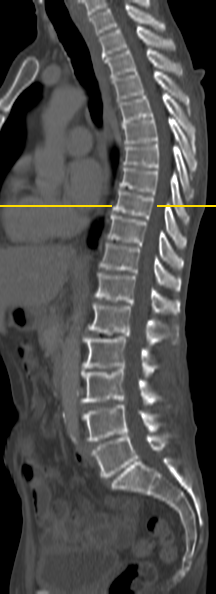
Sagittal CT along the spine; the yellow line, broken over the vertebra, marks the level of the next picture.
The line runs through the body of T9.
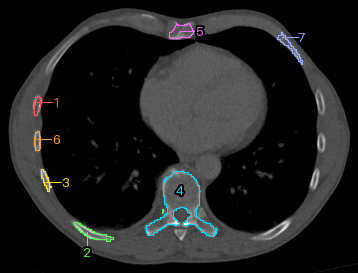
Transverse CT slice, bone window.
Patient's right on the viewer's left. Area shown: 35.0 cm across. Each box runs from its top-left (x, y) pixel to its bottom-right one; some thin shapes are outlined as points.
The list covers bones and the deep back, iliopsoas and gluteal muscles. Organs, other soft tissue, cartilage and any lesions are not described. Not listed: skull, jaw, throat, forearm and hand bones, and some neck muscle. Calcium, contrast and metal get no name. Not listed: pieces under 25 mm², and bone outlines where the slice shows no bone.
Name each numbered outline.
1: right rib 6
2: right rib 9
3: right rib 8
4: T9
5: sternum
6: right rib 7
7: left rib 5
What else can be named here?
Part of T8: (175, 229) to (186, 239)
Left rib 6: (315, 89) to (323, 115)
Left rib 7: (317, 134) to (323, 151)
Left rib 8: (309, 169) to (319, 190)
Left rib 9: (251, 220) to (290, 239) and (198, 208) to (207, 220)
Right rib 5: (44, 35) to (76, 73)
Left paraspinal muscles: (184, 231) to (236, 253)
Right paraspinal muscles: (126, 231) to (176, 253)